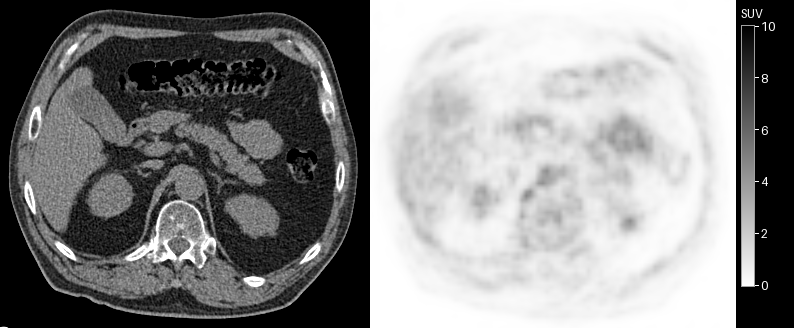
[18F]FDG PET/CT, axial view; CT on the left, PET in inverted gray scale on the right.
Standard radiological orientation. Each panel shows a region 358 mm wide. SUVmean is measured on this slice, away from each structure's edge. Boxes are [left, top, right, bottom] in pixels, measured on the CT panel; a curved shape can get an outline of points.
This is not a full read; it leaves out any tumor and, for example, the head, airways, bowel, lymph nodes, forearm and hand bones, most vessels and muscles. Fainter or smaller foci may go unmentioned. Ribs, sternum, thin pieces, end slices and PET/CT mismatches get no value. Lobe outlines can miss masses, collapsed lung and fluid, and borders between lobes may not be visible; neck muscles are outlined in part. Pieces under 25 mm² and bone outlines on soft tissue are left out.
The slice passes through the abdomen.
[{"structure": "left adrenal", "location": "[212, 173, 237, 192]"}, {"structure": "right adrenal", "location": "[135, 167, 149, 176]"}, {"structure": "gallbladder", "location": "[69, 85, 122, 138]", "uptake": "mean SUV 1.8"}, {"structure": "left kidney", "location": "[224, 193, 279, 235]", "uptake": "mean SUV 1.9"}, {"structure": "right kidney", "location": "[87, 173, 133, 216]", "uptake": "mean SUV 2.2"}, {"structure": "liver", "location": "[32, 67, 105, 230]", "uptake": "mean SUV 1.9"}, {"structure": "pancreas", "location": "outline 181,122 196,122 225,134 237,152 248,156 249,163 259,168 265,181 250,184 237,173 229,172 216,150 189,136 175,133", "uptake": "mean SUV 2.0"}, {"structure": "stomach with its contents", "location": "[155, 111, 186, 126]"}, {"structure": "aorta", "location": "[175, 171, 205, 199]", "uptake": "mean SUV 1.7"}, {"structure": "IVC", "location": "[141, 159, 163, 169]"}, {"structure": "portal or splenic vein", "location": "[144, 142, 171, 155] and [209, 151, 219, 164]", "uptake": "mean SUV 1.4"}, {"structure": "left paraspinal muscles", "location": "[183, 265, 251, 301]", "uptake": "mean SUV 0.8"}, {"structure": "right paraspinal muscles", "location": "[84, 262, 169, 292]", "uptake": "mean SUV 1.1"}, {"structure": "vertebra", "location": "[148, 201, 207, 268]", "uptake": "mean SUV 2.0"}, {"structure": "right ribs", "location": "[29, 107, 40, 136] and [24, 182, 34, 212] and [124, 240, 152, 260] and [55, 242, 74, 260]"}, {"structure": "left ribs", "location": "[323, 100, 333, 116] and [337, 162, 343, 189] and [207, 238, 215, 250] and [300, 244, 319, 263] and [244, 277, 265, 286]"}]